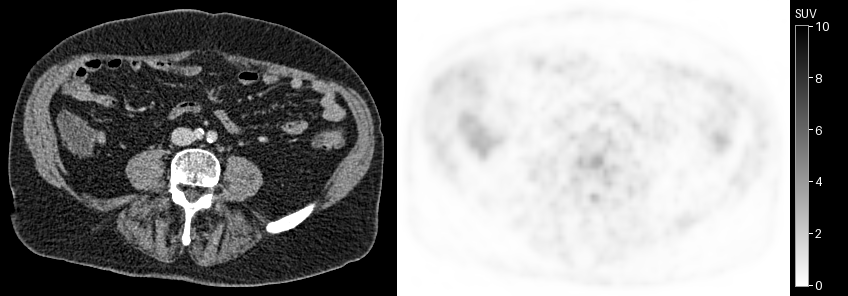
[18F]FDG PET/CT, axial view; left: CT; right: PET, darker meaning more uptake.
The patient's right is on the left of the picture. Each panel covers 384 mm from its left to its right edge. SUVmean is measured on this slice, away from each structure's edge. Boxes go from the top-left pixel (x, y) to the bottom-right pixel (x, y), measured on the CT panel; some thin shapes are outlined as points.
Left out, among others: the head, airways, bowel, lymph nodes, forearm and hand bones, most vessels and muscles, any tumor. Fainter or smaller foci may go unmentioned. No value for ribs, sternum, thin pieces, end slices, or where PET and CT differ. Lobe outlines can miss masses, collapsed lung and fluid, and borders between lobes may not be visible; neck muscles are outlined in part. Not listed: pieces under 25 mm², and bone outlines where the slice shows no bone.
Level of the iliac crests.
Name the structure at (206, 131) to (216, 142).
Left common iliac artery.
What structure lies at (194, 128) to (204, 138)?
Right common iliac artery.
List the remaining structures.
Left ilium: outline (310, 203) (315, 203) (315, 206) (295, 226) (275, 233) (266, 232) (266, 227) (271, 222) (295, 213); SUVmean about 0.9
Vertebra: (171, 150) to (219, 244); SUVmean about 1.8
Right deep back muscles: (119, 203) to (179, 258); SUVmean about 0.5
Left deep back muscles: (196, 216) to (252, 264); SUVmean about 0.6
Right psoas: (129, 150) to (164, 187); SUVmean about 0.9
Inferior vena cava: (171, 127) to (195, 146); SUVmean about 1.1
Left psoas: (226, 157) to (259, 196); SUVmean about 0.8